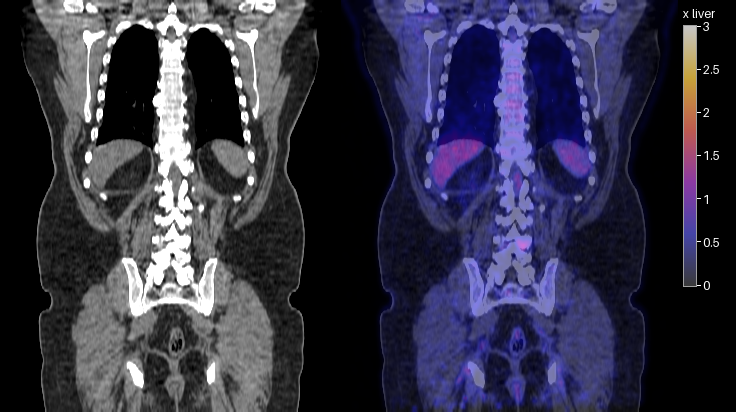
PET/CT with FDG, coronal view; left: CT; right: fused PET/CT.
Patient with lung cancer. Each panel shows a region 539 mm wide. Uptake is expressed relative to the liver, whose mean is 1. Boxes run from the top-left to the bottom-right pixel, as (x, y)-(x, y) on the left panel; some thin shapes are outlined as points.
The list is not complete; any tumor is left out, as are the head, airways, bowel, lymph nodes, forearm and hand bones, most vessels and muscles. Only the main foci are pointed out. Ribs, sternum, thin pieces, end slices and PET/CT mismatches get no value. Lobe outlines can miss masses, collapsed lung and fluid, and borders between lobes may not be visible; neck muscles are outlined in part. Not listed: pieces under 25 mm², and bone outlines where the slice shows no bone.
The plane lies in the back part of the trunk.
| Structure | Location | Uptake |
|---|---|---|
| liver | (90, 140)-(143, 189) | here 1.0 times the whole liver's mean |
| left lower lobe | (186, 53)-(243, 146) | mean uptake 0.4 times the liver's |
| right lower lobe | (98, 59)-(157, 146) | mean uptake 0.5 times the liver's |
| left upper lobe | (187, 28)-(231, 65) | mean uptake 0.3 times the liver's |
| right upper lobe | (109, 25)-(157, 71) | mean uptake 0.3 times the liver's |
| spleen | (211, 140)-(249, 177) | mean uptake 0.8 times the liver's |
| left deep back muscles | (186, 203)-(221, 258) and (176, 0)-(192, 21) | mean uptake 0.3 times the liver's |
| right deep back muscles | (133, 203)-(160, 264) and (148, 0)-(166, 21) | mean uptake 0.4 times the liver's |
| left gluteus maximus | (217, 281)-(271, 411) | mean uptake 0.3 times the liver's |
| right gluteus maximus | (74, 284)-(121, 411) | mean uptake 0.4 times the liver's |
| left gluteus medius | (216, 262)-(233, 302) | mean uptake 0.3 times the liver's |
| right gluteus medius | (107, 262)-(127, 308) | mean uptake 0.4 times the liver's |
| left ilium | (198, 259)-(216, 314) | mean uptake 0.5 times the liver's |
| left ischium | (207, 362)-(215, 383) | - |
| right ilium | (122, 259)-(143, 314) | mean uptake 0.6 times the liver's |
| right ischium | (127, 362)-(143, 386) | - |
| sacrum | (142, 275)-(199, 311) and (177, 275)-(191, 283) | mean uptake 0.5 times the liver's |
| left clavicle | (239, 0)-(254, 11) | - |
| right clavicle | (86, 3)-(94, 11) | - |
| left scapula | outline (251, 28) (256, 28) (256, 40) (253, 44) (258, 100) (256, 118) (254, 118) (253, 114) (253, 109) (257, 102) (257, 94) (254, 90) (253, 59) (250, 47) (238, 36) (238, 34) (247, 34) and (255, 0)-(274, 15) | mean uptake 0.3 times the liver's |
| right scapula | outline (86, 28) (92, 34) (102, 31) (102, 36) (99, 36) (98, 40) (91, 44) (88, 56) (89, 121) (86, 121) (84, 111) (87, 93) (87, 47) (83, 34) and (64, 0)-(83, 15) | mean uptake 0.4 times the liver's |
| vertebrae (parts of 17 levels) | (168, 3)-(175, 11) and (161, 16)-(179, 24) and (157, 25)-(166, 33) and (174, 25)-(186, 33) and (162, 41)-(180, 55) and (162, 56)-(180, 71) and (161, 72)-(181, 83) and (160, 84)-(182, 96) and (160, 97)-(183, 111) and (159, 112)-(183, 127) and (159, 128)-(182, 143) and (160, 144)-(185, 161) and (163, 162)-(168, 177) and (177, 162)-(187, 174) and (155, 181)-(172, 208) and (179, 181)-(187, 208) and (159, 197)-(165, 205) and (185, 197)-(191, 208) and (198, 206)-(203, 211) and (162, 209)-(184, 227) and (155, 215)-(160, 224) and (186, 215)-(191, 224) and (163, 225)-(185, 246) and (152, 237)-(157, 242) and (186, 237)-(190, 246) and (155, 243)-(185, 264) and (186, 253)-(190, 261) and (153, 259)-(168, 274) and (172, 262)-(186, 274) | mean uptake 0.8 times the liver's |
| right ribs | (116, 22)-(128, 33) and (139, 22)-(152, 27) and (108, 37)-(114, 46) and (159, 41)-(162, 46) and (103, 53)-(109, 65) and (100, 75)-(105, 83) and (98, 91)-(103, 102) and (97, 109)-(102, 121) and (92, 128)-(97, 139) and (156, 147)-(157, 152) and (86, 150)-(90, 161) and (158, 165)-(161, 174) and (84, 178)-(89, 186) and (100, 194)-(105, 199) | - |
| left ribs | (189, 25)-(199, 30) and (207, 25)-(221, 33) and (181, 37)-(185, 46) and (226, 41)-(233, 49) and (232, 56)-(238, 68) and (235, 78)-(241, 86) and (239, 97)-(244, 105) and (241, 112)-(247, 124) and (244, 131)-(250, 139) and (186, 144)-(190, 152) and (248, 153)-(253, 161) and (188, 159)-(193, 171) and (248, 178)-(252, 183) and (234, 197)-(240, 202) | - |